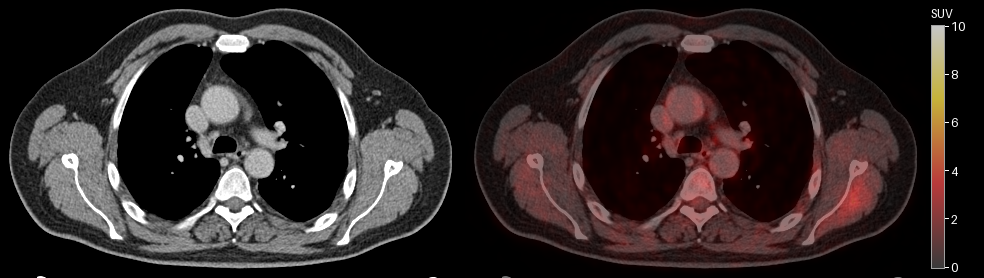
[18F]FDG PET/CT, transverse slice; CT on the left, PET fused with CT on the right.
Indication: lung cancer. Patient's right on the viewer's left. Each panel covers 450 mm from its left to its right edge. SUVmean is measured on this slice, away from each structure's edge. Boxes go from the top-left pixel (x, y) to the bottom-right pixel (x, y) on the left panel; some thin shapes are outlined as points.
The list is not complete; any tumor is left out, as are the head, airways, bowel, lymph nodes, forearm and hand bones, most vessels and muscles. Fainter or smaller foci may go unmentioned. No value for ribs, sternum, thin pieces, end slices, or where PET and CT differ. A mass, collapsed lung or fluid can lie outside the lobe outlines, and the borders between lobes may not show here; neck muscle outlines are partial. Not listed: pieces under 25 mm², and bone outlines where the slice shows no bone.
Thoracic level.
Anatomy and uptake:
Left lower lobe: (259, 159) to (344, 220); SUVmean about 0.5
Right lower lobe: outline (213, 185) (209, 194) (185, 214) (175, 218) (157, 214) (171, 204) (198, 195)
Left upper lobe: (222, 42) to (347, 169); SUVmean about 0.4
Right upper lobe: (119, 45) to (219, 214); SUVmean about 0.5
Aorta: (202, 85) to (239, 123) and (243, 148) to (273, 178); SUVmean about 1.4
Left deep back muscles: (240, 216) to (275, 241); SUVmean about 0.9
Right deep back muscles: (196, 216) to (229, 241); SUVmean about 1.1
Left scapula: outline (389, 160) (401, 162) (401, 168) (387, 179) (377, 202) (352, 225) (348, 241) (339, 243) (352, 221) (368, 209) (378, 197) (384, 179) (384, 166); SUVmean about 1.5
Right scapula: outline (66, 154) (74, 154) (77, 157) (77, 180) (80, 188) (89, 202) (108, 219) (120, 237) (110, 235) (106, 220) (82, 196) (75, 181) (74, 171) (62, 162) (62, 157)
Sternum: (217, 35) to (248, 51)
Vertebra: (215, 169) to (251, 200) and (215, 209) to (253, 229); SUVmean about 2.0
Right ribs: (114, 70) to (141, 127) and (108, 164) to (118, 189) and (179, 195) to (216, 227) and (123, 202) to (147, 223)
Left ribs: (340, 93) to (355, 137) and (343, 170) to (355, 198) and (253, 202) to (260, 209) and (306, 215) to (335, 231)
A focus of increased uptake lies at the level of the chest, 15 cm left of the midline, next to the left scapula, at (385, 191) to (392, 205); peak SUV 4.0 in this picture.